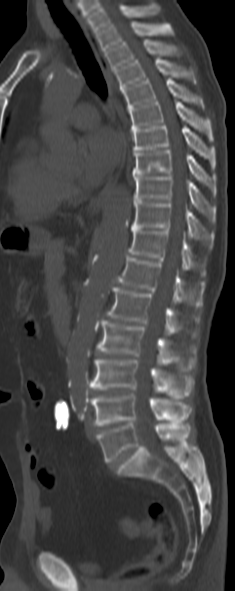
Sagittal CT following the curve of the spine, bone window.
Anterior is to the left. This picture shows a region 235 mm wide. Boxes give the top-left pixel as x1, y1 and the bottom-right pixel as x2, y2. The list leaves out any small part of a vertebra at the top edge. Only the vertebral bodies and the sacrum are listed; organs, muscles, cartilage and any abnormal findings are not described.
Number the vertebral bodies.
C7: x1=79 y1=0 x2=98 y2=12 (cut by the top edge). The T1 vertebra is at x1=89 y1=12 x2=108 y2=27. T2 at x1=98 y1=28 x2=118 y2=47. T3: x1=106 y1=46 x2=132 y2=66. The T4 vertebra is at x1=116 y1=64 x2=142 y2=85. T5: x1=124 y1=82 x2=154 y2=104. T6 at x1=131 y1=105 x2=161 y2=125. The T7 vertebra is at x1=134 y1=126 x2=168 y2=149. T8 at x1=136 y1=152 x2=171 y2=173. The T9 vertebra is at x1=137 y1=177 x2=172 y2=197. T10: x1=134 y1=204 x2=171 y2=227. T11 at x1=132 y1=231 x2=168 y2=257. The T12 vertebra is at x1=122 y1=258 x2=160 y2=287. L1: x1=111 y1=290 x2=151 y2=320. The L2 vertebra is at x1=100 y1=324 x2=141 y2=353. The L3 vertebra is at x1=94 y1=360 x2=137 y2=388. The L4 vertebra is at x1=95 y1=395 x2=135 y2=422. L5 at x1=98 y1=424 x2=136 y2=458. Sacrum and coccyx at x1=117 y1=444 x2=211 y2=581.